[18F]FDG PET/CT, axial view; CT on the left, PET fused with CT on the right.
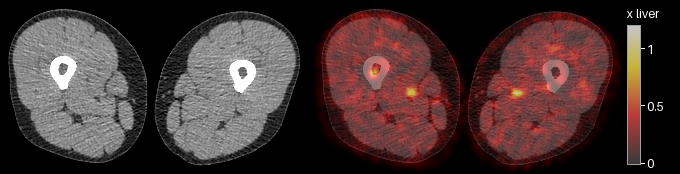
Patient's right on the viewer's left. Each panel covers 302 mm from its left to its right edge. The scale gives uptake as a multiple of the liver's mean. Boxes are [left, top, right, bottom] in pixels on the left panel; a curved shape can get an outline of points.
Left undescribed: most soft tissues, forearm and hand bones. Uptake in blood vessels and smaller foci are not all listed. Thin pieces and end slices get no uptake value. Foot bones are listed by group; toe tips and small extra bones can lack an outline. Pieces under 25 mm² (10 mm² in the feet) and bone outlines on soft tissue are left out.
Thigh level.
Left femur [229, 59, 255, 92]: mean uptake 0.2 times the liver's. The right femur is at [50, 55, 76, 89], mean uptake 0.3 times the liver's.